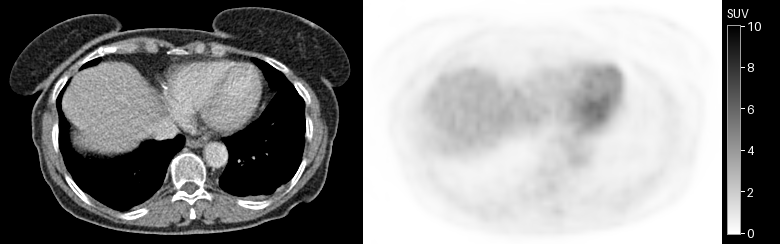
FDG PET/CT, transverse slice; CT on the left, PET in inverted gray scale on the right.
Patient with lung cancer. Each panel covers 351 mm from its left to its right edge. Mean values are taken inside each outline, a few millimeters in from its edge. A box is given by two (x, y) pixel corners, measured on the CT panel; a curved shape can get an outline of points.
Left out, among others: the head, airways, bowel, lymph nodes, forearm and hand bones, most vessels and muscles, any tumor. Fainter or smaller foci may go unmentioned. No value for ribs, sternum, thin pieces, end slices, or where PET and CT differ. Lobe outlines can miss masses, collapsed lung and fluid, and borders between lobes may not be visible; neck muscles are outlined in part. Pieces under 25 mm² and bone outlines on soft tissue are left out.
Lower chest and upper abdomen.
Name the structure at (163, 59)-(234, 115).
Right ventricle, SUVmean about 2.0.
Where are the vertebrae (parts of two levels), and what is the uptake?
At (172, 153)-(213, 203) and (190, 209)-(194, 218); SUVmean about 1.5.
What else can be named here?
Myocardium: outline (235, 62) (248, 62) (259, 70) (263, 79) (262, 100) (245, 128) (231, 134) (220, 134) (204, 124) (200, 115) (201, 102) (212, 82); SUVmean about 3.1
Left lower lobe: (220, 87)-(305, 197); SUVmean about 0.6
Left upper lobe: outline (254, 59) (271, 65) (293, 86) (275, 92)
Left deep back muscles: (197, 201)-(242, 220); SUVmean about 0.8
Left ventricle: (212, 69)-(256, 121); SUVmean about 4.2
Right ribs: (83, 49)-(109, 63) and (53, 79)-(66, 98) and (53, 125)-(57, 151) and (66, 178)-(89, 205) and (124, 208)-(148, 218)
Right atrium: (161, 99)-(188, 121)
Right lower lobe: outline (61, 92) (60, 111) (68, 124) (69, 143) (80, 155) (97, 159) (119, 158) (134, 152) (143, 142) (171, 141) (178, 135) (182, 136) (182, 148) (169, 159) (162, 183) (153, 194) (121, 211) (104, 205) (78, 186) (67, 169) (60, 148) (57, 99); SUVmean about 0.6
Left ribs: (267, 59)-(288, 71) and (295, 84)-(310, 103) and (306, 118)-(311, 138) and (286, 161)-(305, 192) and (238, 201)-(266, 208)
Right deep back muscles: (146, 202)-(188, 223); SUVmean about 0.9
Right middle lobe: (83, 58)-(99, 68)
Aorta: (204, 142)-(228, 168); SUVmean about 2.2
Inferior vena cava: (149, 118)-(179, 140); SUVmean about 1.8
Liver: (61, 62)-(160, 152); SUVmean about 2.5